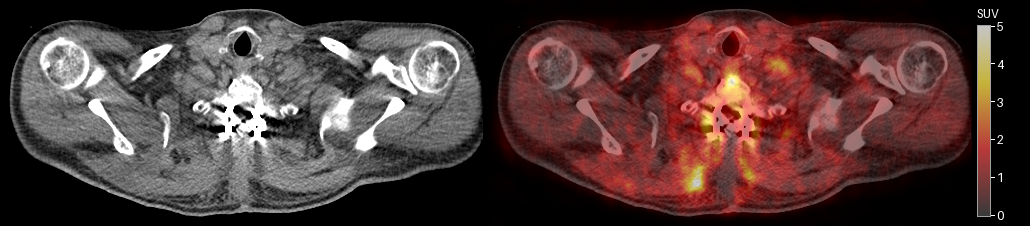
18F-FDG PET/CT, axial view; CT on the left, PET fused with CT on the right.
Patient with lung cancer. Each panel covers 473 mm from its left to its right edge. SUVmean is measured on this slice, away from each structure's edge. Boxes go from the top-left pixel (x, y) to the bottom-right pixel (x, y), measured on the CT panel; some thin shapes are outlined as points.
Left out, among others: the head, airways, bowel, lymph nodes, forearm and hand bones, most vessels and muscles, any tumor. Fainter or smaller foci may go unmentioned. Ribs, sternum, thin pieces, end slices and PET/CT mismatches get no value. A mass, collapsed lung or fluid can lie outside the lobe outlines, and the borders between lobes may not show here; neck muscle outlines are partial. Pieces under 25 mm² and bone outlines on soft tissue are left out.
Level of the thoracic inlet.
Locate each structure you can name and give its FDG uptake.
The left lobe of the thyroid is at (261, 42) to (274, 57). Right lobe of the thyroid at (213, 44) to (220, 56). Left paraspinal muscles, (252, 149) to (280, 176), mean SUV 1.6 away from the focus. Right paraspinal muscles, (193, 141) to (239, 183), mean SUV 1.7 away from the focus. Left clavicle at (320, 37) to (352, 60). The right clavicle is at outline (165, 44) (170, 44) (171, 48) (150, 67) (132, 78) (137, 69) (135, 64) (138, 59), mean SUV 0.6. Left humerus, (408, 41) to (459, 93), mean SUV 0.5. The right humerus is at (40, 38) to (89, 89), mean SUV 0.5. Left scapula (321, 97) to (355, 144) and (370, 55) to (417, 94) and outline (391, 95) (398, 95) (403, 107) (375, 127) (375, 142) (371, 147) (365, 151) (354, 149) (355, 138) (380, 118): mean SUV 0.7. The right scapula is at outline (93, 99) (100, 99) (110, 121) (131, 143) (133, 153) (127, 154) (117, 148) (111, 126) (88, 105) and (82, 66) to (111, 89), mean SUV 0.8. Vertebrae (parts of two levels): (228, 74) to (261, 95) and (224, 97) to (250, 118) and (251, 97) to (284, 119) and (205, 106) to (221, 115). Right rib at (193, 101) to (204, 110). The left rib is at (286, 104) to (297, 113).
A focus of increased uptake lies at the edge of the right paraspinal muscles, at (195, 164) to (218, 192); peak above the display maximum of SUV 5. A focus of increased uptake lies in the spine, at (240, 77) to (247, 85); SUV up to 4.9 here. Focal uptake in the lower neck, right of the midline, next to the right paraspinal muscles and the spine, at (213, 114) to (234, 147): SUV up to 3.8 here. A focus of increased uptake lies in the lower neck, near the midline, next to the spine, at (237, 67) to (250, 76); SUV up to 3.5 here. A focus of increased uptake lies at the edge of the left paraspinal muscles, at (252, 158) to (266, 181); SUV up to 3.5 here. There is a focus of increased uptake in the lower neck, left of the midline (SUV up to 3.2 here), at (282, 60) to (298, 71). Uptake next to a vertebra can come from degenerative change or muscle, though infection, inflammation or a tumor can look alike.